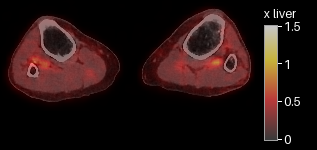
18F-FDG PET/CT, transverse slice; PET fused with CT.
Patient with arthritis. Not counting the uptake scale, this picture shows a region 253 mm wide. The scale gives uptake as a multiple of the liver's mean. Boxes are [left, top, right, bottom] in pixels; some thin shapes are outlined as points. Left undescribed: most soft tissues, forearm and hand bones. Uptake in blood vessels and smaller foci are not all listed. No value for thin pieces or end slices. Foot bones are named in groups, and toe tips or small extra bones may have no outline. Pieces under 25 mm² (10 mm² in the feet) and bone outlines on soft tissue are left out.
Lower legs.
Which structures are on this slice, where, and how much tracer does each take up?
The left fibula is at [225, 54, 236, 72]. The right fibula is at [28, 64, 38, 76]. Left tibia, [183, 14, 225, 59], mean uptake 0.1 times the liver's. Right tibia [39, 19, 75, 61]: mean uptake 0.1 times the liver's.